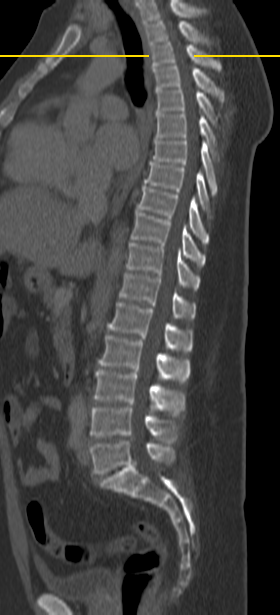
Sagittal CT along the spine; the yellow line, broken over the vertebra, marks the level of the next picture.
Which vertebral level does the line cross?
The line crosses the T3 vertebral body.
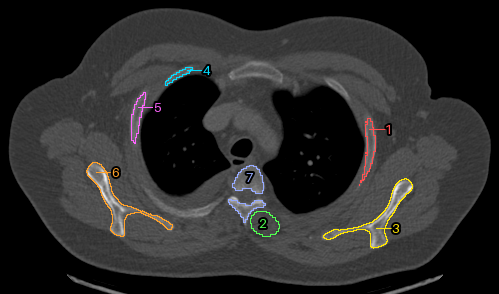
Axial CT, bone window.
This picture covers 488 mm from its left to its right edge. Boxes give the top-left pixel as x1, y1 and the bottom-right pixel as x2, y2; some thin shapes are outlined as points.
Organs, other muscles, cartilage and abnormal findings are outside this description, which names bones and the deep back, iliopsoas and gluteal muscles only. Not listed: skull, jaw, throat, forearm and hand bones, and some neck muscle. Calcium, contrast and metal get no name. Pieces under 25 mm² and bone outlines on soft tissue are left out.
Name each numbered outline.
1: left rib 3
2: left paraspinal muscles
3: left scapula
4: right rib 2
5: right rib 3
6: right scapula
7: T3
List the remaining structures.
Left rib 2: x1=327 y1=78 x2=349 y2=100
Right rib 4: outline 151,195 165,206 182,211 205,207 220,199 205,214 180,216 166,211
Sternum: x1=229 y1=60 x2=282 y2=82
Right paraspinal muscles: x1=207 y1=207 x2=239 y2=234